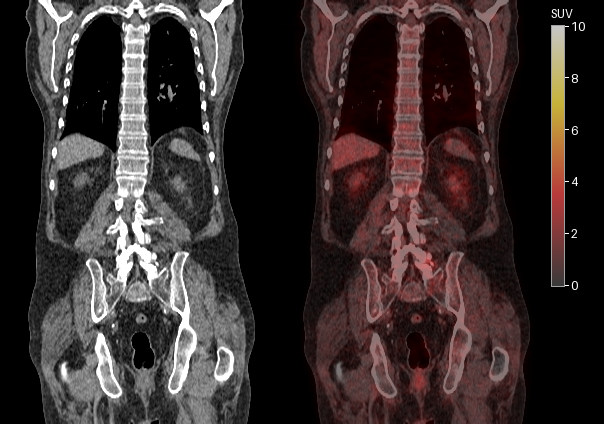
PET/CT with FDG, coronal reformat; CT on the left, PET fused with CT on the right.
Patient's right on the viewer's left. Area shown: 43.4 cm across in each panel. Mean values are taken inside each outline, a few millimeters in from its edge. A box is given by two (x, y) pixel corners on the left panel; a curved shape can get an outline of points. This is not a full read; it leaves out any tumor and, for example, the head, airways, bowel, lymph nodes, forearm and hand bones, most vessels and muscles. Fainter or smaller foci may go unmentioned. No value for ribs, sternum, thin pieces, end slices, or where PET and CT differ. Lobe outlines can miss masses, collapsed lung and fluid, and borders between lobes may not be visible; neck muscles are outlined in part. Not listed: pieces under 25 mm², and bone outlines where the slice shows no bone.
The plane lies in the back part of the trunk.
Outlined structures:
Left kidney: (173, 176)-(184, 190)
Right kidney: (74, 174)-(86, 185)
Liver: (56, 135)-(103, 168); SUVmean about 2.0
Left lower lobe: (147, 54)-(201, 143); SUVmean about 0.7, well below the liver
Right lower lobe: (62, 60)-(119, 151); SUVmean about 0.5, well below the liver
Left upper lobe: (149, 17)-(195, 78); SUVmean about 0.5, well below the liver
Right upper lobe: (74, 17)-(120, 76); SUVmean about 0.4, well below the liver
Spleen: (169, 139)-(198, 158); SUVmean about 1.2, below the liver
Left deep back muscles: (154, 235)-(172, 249) and (140, 0)-(156, 5)
Right deep back muscles: (112, 0)-(130, 7) and (104, 250)-(109, 254)
Left gluteus maximus: (234, 319)-(241, 346)
Right gluteus maximus: (42, 296)-(69, 365) and (70, 409)-(76, 423) and (51, 379)-(53, 384); SUVmean about 0.7
Left gluteus medius: (184, 259)-(236, 344); SUVmean about 0.8
Right gluteus medius: (73, 266)-(91, 325); SUVmean about 0.8
Left gluteus minimus: (197, 326)-(203, 333)
Left psoas: (150, 191)-(160, 205)
Right psoas: (96, 182)-(113, 220); SUVmean about 1.3
Left hip bone: (168, 251)-(195, 393); SUVmean about 1.1
Right hip bone: (95, 334)-(120, 397); SUVmean about 0.9
Right ilium: (86, 259)-(106, 322); SUVmean about 1.2
Sacrum: (147, 268)-(171, 307) and (105, 274)-(125, 312) and (126, 281)-(150, 301); SUVmean about 1.3
Left femur: (214, 345)-(233, 382); SUVmean about 0.4
Right femur: (61, 364)-(67, 380)
Left scapula: outline (221, 0) (232, 1) (221, 9) (213, 23) (216, 36) (216, 61) (214, 66) (215, 87) (212, 95) (211, 90) (214, 87) (212, 69) (215, 61) (215, 38) (211, 24) (204, 20) (200, 11) (208, 13) (218, 6); SUVmean about 0.8
Right scapula: outline (38, 0) (50, 0) (57, 15) (67, 15) (69, 11) (73, 11) (66, 20) (59, 24) (57, 35) (53, 41) (52, 76) (56, 91) (51, 80) (51, 64) (52, 41) (57, 33) (57, 24); SUVmean about 0.8
Vertebrae (parts of 16 levels): (129, 0)-(142, 8) and (115, 6)-(131, 16) and (139, 6)-(155, 18) and (124, 24)-(144, 40) and (125, 41)-(144, 55) and (123, 56)-(144, 68) and (123, 71)-(142, 83) and (121, 86)-(144, 98) and (120, 101)-(144, 117) and (119, 118)-(145, 134) and (117, 137)-(146, 153) and (115, 156)-(148, 175) and (117, 176)-(145, 196) and (114, 199)-(121, 209) and (135, 199)-(146, 211) and outline (137, 212) (143, 220) (161, 218) (161, 222) (140, 225) (142, 243) (132, 230) (132, 223) and (106, 216)-(127, 243) and (145, 233)-(149, 243) and outline (118, 236) (124, 250) (127, 250) (132, 244) (136, 244) (140, 248) (149, 251) (148, 262) (145, 262) (139, 252) (133, 250) (128, 255) (128, 258) (125, 259) (125, 265) (122, 265) (119, 258) (122, 252) (121, 248) (118, 247) (115, 252) and (152, 253)-(156, 258) and (115, 255)-(132, 275) and (140, 261)-(152, 271); SUVmean about 1.5
Right ribs: outline (105, 6) (111, 6) (116, 9) (116, 12) (96, 12) (94, 16) (82, 25) (86, 15) (92, 13) (93, 11) (97, 11) (100, 8) (104, 8) and (122, 23)-(125, 31) and (71, 34)-(78, 44) and (67, 49)-(72, 59) and (65, 62)-(70, 72) and (64, 79)-(69, 87) and (63, 96)-(66, 106) and (59, 118)-(62, 128) and (52, 148)-(55, 158) and (49, 180)-(53, 188)
Left ribs: outline (159, 4) (164, 4) (165, 6) (172, 6) (173, 8) (179, 9) (184, 17) (184, 20) (178, 14) (170, 12) (169, 10) (159, 10) (157, 12) (155, 8) and (145, 23)-(149, 33) and (190, 28)-(196, 38) and (194, 47)-(198, 55) and (197, 64)-(202, 74) and (200, 81)-(203, 91) and (201, 101)-(205, 110) and (203, 122)-(208, 132) and (209, 152)-(213, 162) and (214, 186)-(217, 194)